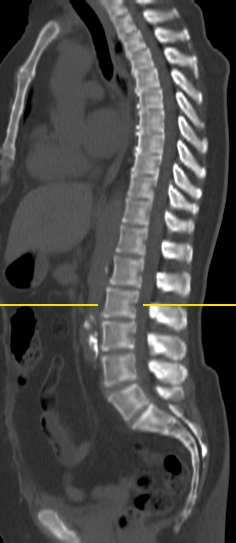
Sagittal CT along the spine; the yellow line, broken over the vertebra, marks the level of the next picture.
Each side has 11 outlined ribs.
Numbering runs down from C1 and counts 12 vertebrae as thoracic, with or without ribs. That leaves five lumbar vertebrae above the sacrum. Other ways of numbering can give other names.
The line runs through the body of L2.
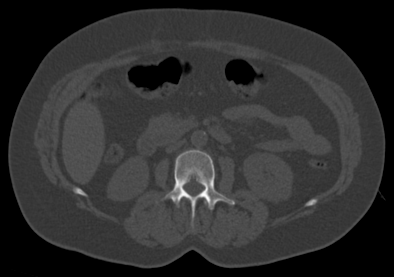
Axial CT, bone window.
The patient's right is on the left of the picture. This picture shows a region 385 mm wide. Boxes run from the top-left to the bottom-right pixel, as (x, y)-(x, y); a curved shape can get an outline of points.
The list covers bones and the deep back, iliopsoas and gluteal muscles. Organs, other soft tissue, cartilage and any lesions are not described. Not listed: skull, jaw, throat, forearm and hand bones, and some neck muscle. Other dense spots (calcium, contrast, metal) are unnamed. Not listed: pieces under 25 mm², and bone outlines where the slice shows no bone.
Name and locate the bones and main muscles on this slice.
On this slice:
L2: outline (192, 149) (211, 157) (214, 166) (212, 187) (234, 202) (229, 204) (219, 199) (210, 208) (203, 196) (198, 197) (192, 221) (192, 202) (188, 197) (182, 196) (178, 201) (165, 197) (176, 184) (176, 157)
Left rib 11: (307, 198)-(315, 205)
Right rib 11: (73, 188)-(84, 194)
Left paraspinal muscles: (198, 205)-(260, 245)
Right paraspinal muscles: (129, 205)-(189, 244)
Left psoas muscle: (218, 157)-(232, 190)
Right psoas muscle: (155, 160)-(169, 185)